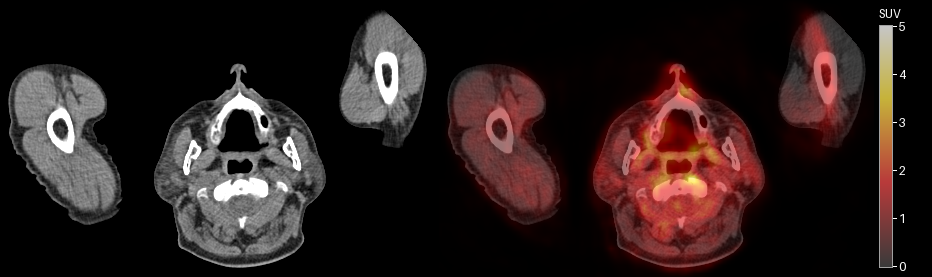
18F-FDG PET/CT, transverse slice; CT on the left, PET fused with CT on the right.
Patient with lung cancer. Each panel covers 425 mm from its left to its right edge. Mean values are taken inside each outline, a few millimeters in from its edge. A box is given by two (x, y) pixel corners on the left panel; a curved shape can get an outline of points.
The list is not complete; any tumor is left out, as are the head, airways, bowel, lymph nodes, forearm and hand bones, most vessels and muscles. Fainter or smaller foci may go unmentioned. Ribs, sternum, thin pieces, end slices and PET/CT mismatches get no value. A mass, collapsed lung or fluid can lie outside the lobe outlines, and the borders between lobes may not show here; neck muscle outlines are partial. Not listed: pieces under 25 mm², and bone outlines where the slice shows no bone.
Level of the upper cervical spine.
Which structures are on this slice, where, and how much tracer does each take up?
On this slice:
- Left humerus: (375, 50)-(397, 105); SUVmean 1.5
- Right humerus: (47, 107)-(74, 153); SUVmean 0.8
- Cervical vertebrae (parts of two levels): (250, 179)-(267, 196) and (214, 180)-(230, 199) and (226, 180)-(252, 198) and (276, 182)-(287, 191) and (197, 188)-(207, 196) and (239, 217)-(244, 227)
There is a focus of increased uptake at the level of the upper neck, near the midline, next to the spine (peak SUV 3.9 in this picture), at (246, 174)-(258, 183). At the edge of a vertebra, degenerative change or muscle can take up FDG; infection, inflammation or a tumor can look the same.